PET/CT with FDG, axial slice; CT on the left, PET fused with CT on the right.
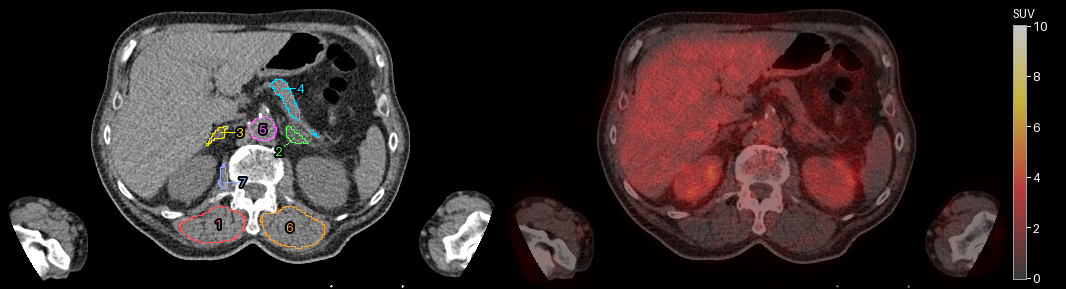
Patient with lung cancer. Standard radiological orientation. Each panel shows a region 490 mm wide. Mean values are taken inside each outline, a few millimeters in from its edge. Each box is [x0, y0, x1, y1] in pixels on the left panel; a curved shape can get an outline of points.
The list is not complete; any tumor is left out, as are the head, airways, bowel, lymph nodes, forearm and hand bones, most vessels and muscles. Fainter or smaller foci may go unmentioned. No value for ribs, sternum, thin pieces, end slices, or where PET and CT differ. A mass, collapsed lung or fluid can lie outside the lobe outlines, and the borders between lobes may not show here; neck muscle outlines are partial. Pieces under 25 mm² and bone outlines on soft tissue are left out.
Abdomen.
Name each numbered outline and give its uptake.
1: right deep back muscles, SUVmean about 0.6
2: left adrenal gland
3: right adrenal gland
4: pancreas, SUVmean about 1.8
5: aorta, SUVmean about 2.3
6: left deep back muscles, SUVmean about 0.7
7: right psoas
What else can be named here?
Left kidney: [295, 156, 348, 208]; SUVmean about 2.5
Right kidney: [168, 155, 216, 200]; SUVmean about 3.2
Liver: [112, 32, 290, 197]; SUVmean about 2.4
Spleen: [354, 126, 385, 198]
Stomach: [258, 32, 327, 75]; SUVmean about 0.7
Inferior vena cava: [214, 113, 237, 122]
Portal and splenic vein: [206, 81, 213, 91] and [277, 101, 287, 112]
Left psoas: [283, 164, 291, 189]
Left humerus: [444, 212, 489, 261]; SUVmean about 0.3
Right humerus: outline 16,225 35,230 45,239 55,239 69,259 67,267 61,268 47,261 42,252 46,254 47,250 38,243 25,249 14,228; SUVmean about 0.3
Vertebrae (parts of two levels): [211, 146, 282, 212] and [240, 198, 267, 234]; SUVmean about 1.6
Right ribs: [114, 92, 122, 106] and [105, 126, 110, 143] and [118, 181, 131, 197] and [161, 212, 181, 217]
Left ribs: [379, 104, 388, 112] and [389, 132, 396, 149] and [371, 189, 384, 203] and [339, 215, 347, 219]
On PET there is increased uptake at [182, 189, 188, 194] and [201, 166, 207, 183], in or next to the right kidney (highest among them: peak SUV 4.8 in this picture).